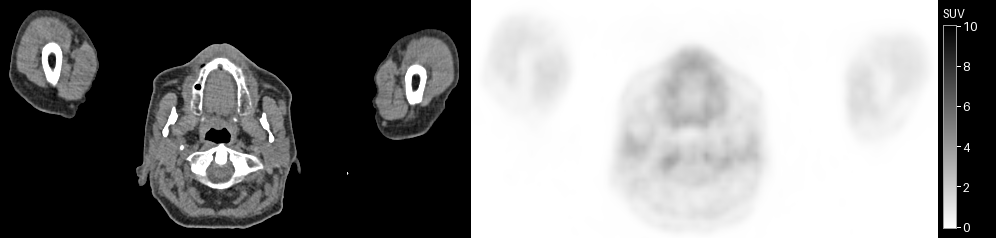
[18F]FDG PET/CT, axial view; CT on the left, PET in inverted gray scale on the right.
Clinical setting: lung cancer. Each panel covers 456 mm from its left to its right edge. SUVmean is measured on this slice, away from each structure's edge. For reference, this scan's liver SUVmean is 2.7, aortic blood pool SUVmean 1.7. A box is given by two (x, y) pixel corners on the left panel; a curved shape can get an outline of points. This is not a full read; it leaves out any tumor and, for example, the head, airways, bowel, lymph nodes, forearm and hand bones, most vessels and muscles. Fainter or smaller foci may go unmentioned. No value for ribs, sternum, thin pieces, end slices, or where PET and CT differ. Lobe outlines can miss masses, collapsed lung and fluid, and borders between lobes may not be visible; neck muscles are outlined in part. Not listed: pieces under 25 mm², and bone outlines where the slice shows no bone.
Level of the upper cervical spine.
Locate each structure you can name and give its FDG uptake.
Left humerus (405, 64)-(425, 104): SUVmean 0.5. Right humerus (42, 41)-(61, 85): SUVmean 0.6. The cervical vertebrae (parts of two levels) are at (187, 144)-(261, 174) and (216, 150)-(226, 163) and (202, 180)-(237, 188), SUVmean 2.8.